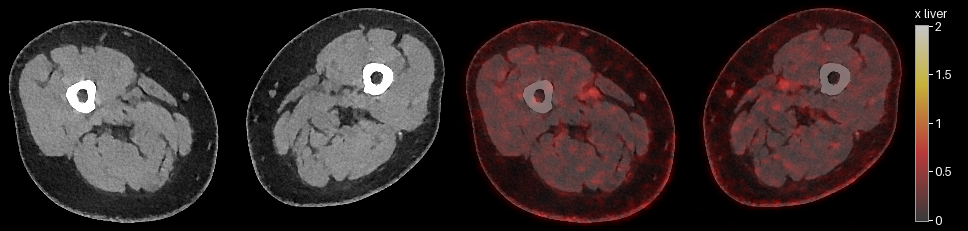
18F-FDG PET/CT, axial slice; left: CT; right: fused PET/CT.
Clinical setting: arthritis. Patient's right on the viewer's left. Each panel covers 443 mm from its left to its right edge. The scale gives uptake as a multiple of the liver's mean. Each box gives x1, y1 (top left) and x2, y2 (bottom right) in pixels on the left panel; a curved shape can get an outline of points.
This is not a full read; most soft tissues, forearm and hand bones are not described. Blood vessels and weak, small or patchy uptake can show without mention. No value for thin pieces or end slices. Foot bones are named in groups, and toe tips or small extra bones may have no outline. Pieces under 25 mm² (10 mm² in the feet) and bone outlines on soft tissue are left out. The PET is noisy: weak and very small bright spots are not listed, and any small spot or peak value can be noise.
Thigh level.
Left femur x1=363 y1=62 x2=394 y2=95: mean uptake 0.1 times the liver's. Right femur x1=66 y1=79 x2=96 y2=112: mean uptake 0.2 times the liver's.